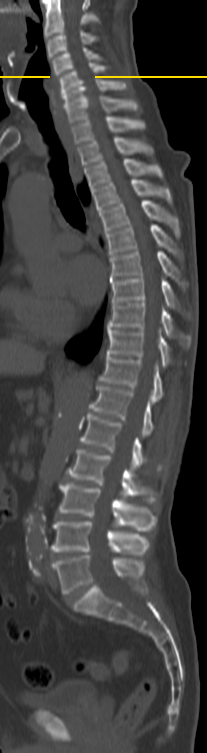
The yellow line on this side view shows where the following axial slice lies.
The line crosses the C5 vertebral body.
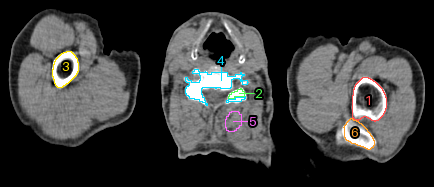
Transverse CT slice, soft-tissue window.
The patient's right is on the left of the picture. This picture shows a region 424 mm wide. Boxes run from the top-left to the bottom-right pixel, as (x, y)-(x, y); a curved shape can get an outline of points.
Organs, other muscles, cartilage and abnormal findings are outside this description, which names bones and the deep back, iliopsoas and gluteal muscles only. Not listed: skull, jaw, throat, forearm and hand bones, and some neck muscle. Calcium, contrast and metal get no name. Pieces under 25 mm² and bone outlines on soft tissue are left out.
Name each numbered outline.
1: left humerus
2: C6
3: right humerus
4: C5
5: left paraspinal muscles (part)
6: left scapula
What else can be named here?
Left clavicle: (337, 128)-(343, 138)